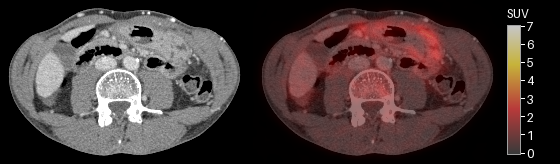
PET/CT with FDG, axial view; left: CT; right: fused PET/CT.
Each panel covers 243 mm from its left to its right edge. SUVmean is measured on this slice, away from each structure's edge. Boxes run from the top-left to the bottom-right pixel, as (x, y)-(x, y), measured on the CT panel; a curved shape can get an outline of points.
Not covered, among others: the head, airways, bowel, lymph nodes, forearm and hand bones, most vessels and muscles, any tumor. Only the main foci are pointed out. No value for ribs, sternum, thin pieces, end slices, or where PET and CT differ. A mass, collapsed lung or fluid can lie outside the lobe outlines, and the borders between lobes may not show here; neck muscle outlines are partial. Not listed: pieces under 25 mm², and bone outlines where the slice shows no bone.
Abdominal level.
Gallbladder at (54, 45)-(73, 64). Liver, (36, 51)-(64, 96) and (64, 26)-(86, 40), SUVmean 1.1. Stomach: (124, 25)-(153, 45) and (137, 25)-(169, 36). Aorta: (124, 55)-(138, 70). The inferior vena cava is at (96, 57)-(116, 70). Left deep back muscles (125, 117)-(181, 151): SUVmean 0.6. Right deep back muscles (59, 120)-(116, 153): SUVmean 0.6. Left psoas, (141, 71)-(172, 107), SUVmean 0.6. Right psoas, (71, 69)-(95, 111), SUVmean 0.7. Vertebrae (parts of two levels) (96, 69)-(161, 125) and (105, 117)-(110, 124): SUVmean 1.4.